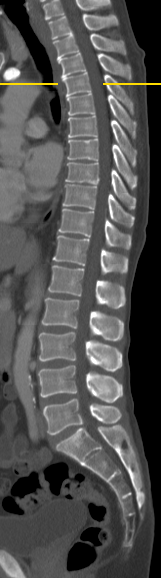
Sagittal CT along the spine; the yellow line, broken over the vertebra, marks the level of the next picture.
The slice is at T5.
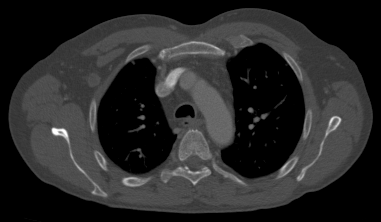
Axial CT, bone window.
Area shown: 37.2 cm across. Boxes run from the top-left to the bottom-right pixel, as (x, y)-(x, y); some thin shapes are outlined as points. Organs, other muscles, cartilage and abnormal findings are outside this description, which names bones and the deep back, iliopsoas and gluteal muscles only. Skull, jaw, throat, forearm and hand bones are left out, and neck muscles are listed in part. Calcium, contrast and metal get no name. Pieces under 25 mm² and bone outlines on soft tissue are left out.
[{"structure": "T5 vertebra", "location": "(179, 130)-(211, 160) and (162, 167)-(210, 185)"}, {"structure": "left 2nd rib", "location": "(245, 38)-(251, 45)"}, {"structure": "left 3rd rib", "location": "(283, 52)-(301, 78)"}, {"structure": "left 4th rib", "location": "(303, 110)-(312, 137)"}, {"structure": "left 5th rib", "location": "(277, 156)-(298, 177)"}, {"structure": "left 6th rib", "location": "(211, 157)-(247, 185)"}, {"structure": "right 2nd rib", "location": "(126, 46)-(148, 62)"}, {"structure": "right 3rd rib", "location": "(89, 101)-(94, 129)"}, {"structure": "right 4th rib", "location": "(94, 150)-(105, 169)"}, {"structure": "right 5th rib", "location": "(122, 176)-(148, 186)"}, {"structure": "sternum", "location": "(163, 41)-(221, 57)"}, {"structure": "left scapula", "location": "outline (332, 116) (338, 116) (341, 119) (340, 123) (325, 138) (317, 159) (305, 171) (303, 177) (297, 180) (301, 170) (318, 154)"}, {"structure": "right scapula", "location": "outline (53, 127) (66, 130) (75, 161) (105, 192) (105, 196) (92, 192) (92, 183) (74, 164) (66, 141) (61, 136) (52, 133)"}, {"structure": "left deep back muscles", "location": "(199, 178)-(233, 199)"}, {"structure": "right deep back muscles", "location": "(157, 178)-(190, 199)"}]